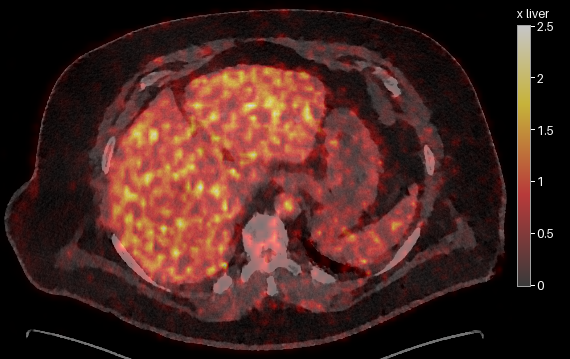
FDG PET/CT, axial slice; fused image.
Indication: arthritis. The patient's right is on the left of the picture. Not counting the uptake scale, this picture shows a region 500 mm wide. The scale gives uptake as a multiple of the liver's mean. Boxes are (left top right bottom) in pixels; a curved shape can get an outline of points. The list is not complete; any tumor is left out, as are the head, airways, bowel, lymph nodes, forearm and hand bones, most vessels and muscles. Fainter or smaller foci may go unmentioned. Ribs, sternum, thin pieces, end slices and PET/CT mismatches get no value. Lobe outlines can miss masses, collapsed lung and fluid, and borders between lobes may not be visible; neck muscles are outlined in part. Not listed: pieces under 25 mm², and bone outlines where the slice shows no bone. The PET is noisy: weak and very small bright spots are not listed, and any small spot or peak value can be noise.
Lower chest and upper abdomen.
| Structure | Location | Uptake |
|---|---|---|
| liver | (107 63 323 286) | here 1.1 times the whole liver's mean |
| left lower lobe | outline 307,244 328,261 349,267 349,271 341,271 316,261 308,252 | - |
| spleen | outline 413,183 418,184 418,198 412,222 400,241 379,255 374,263 359,268 321,251 322,242 338,241 378,221 410,192 408,189 | mean uptake 0.7 times the liver's |
| stomach | (292 101 380 241) | mean uptake 0.5 times the liver's |
| aorta | (275 192 300 218) | mean uptake 1.1 times the liver's |
| inferior vena cava | (238 175 260 194) | mean uptake 0.6 times the liver's |
| portal and splenic vein | outline 209,121 212,129 208,143 214,144 220,153 218,160 213,160 207,154 208,143 199,142 196,139 198,133 204,129 | - |
| left deep back muscles | (277 271 330 306) | mean uptake 0.3 times the liver's |
| right deep back muscles | (211 274 265 315) | mean uptake 0.3 times the liver's |
| vertebrae (parts of two levels) | (242 216 287 254) and (245 258 298 274) and (267 278 275 295) | - |
| right ribs | (101 137 114 173) and outline 114,237 155,284 170,288 173,292 155,286 135,272 121,257 112,240 and (213 274 233 293) | - |
| left ribs | (425 147 433 175) and outline 415,230 419,230 416,240 404,257 384,272 374,275 384,270 391,263 395,254 and (310 267 331 281) | - |